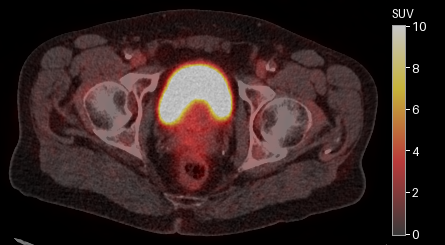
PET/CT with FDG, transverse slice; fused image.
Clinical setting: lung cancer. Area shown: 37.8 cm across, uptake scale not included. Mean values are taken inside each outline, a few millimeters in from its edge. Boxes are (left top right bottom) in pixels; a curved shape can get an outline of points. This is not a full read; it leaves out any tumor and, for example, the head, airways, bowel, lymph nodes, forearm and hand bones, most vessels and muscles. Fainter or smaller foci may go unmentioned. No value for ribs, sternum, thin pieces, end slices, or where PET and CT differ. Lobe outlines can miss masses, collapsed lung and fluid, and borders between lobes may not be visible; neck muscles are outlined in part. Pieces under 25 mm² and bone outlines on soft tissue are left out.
Pelvis.
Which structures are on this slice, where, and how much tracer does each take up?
The urinary bladder is at (158 60 232 122), peak above SUV 10, the top of the scale. The left femoral artery is at (267 61 276 71). The right external iliac or femoral artery is at (123 49 132 58). The left femoral vein is at (256 61 266 77). The right external iliac or femoral vein is at (131 52 144 64). Left gluteus maximus (207 158 336 217): SUVmean 0.5. Right gluteus maximus, (42 142 161 214), SUVmean 0.4. Right gluteus medius, (31 82 62 140), SUVmean 0.8. Right gluteus minimus: (57 84 76 128). Left iliopsoas, (273 64 310 89), SUVmean 0.7. Right iliopsoas (83 45 121 72): SUVmean 0.8. Left hip bone around the acetabulum (237 81 286 171): SUVmean 1.2. Right hip bone around the acetabulum, outline 157,72 161,72 158,83 144,96 141,105 138,144 143,158 139,158 102,140 94,130 118,124 131,108 133,98 129,94 127,97 116,83 120,78 128,73, SUVmean 1.1. Coccyx or lowest sacrum: (174 194 200 205). Left femur, (261 96 313 149) and (325 148 331 153), SUVmean 0.6. Right femur, (82 81 131 131), SUVmean 0.7.